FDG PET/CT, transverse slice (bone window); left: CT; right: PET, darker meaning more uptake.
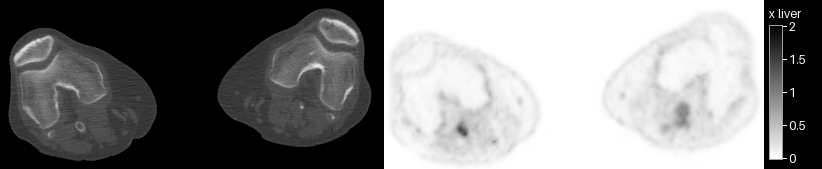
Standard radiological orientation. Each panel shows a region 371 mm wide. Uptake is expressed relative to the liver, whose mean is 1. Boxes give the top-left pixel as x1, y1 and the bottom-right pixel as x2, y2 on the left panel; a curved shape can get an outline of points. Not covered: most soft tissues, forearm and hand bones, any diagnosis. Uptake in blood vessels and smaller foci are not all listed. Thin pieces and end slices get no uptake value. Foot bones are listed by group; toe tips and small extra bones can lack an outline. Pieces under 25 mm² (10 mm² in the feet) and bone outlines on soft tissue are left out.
Level of the knees.
Left femur, x1=269 y1=34 x2=356 y2=111, mean uptake 0.1 times the liver's. Right femur x1=19 y1=51 x2=106 y2=129: mean uptake 0.1 times the liver's. The left patella is at x1=318 y1=17 x2=358 y2=46, mean uptake 0.1 times the liver's. The right patella is at x1=13 y1=35 x2=53 y2=66, mean uptake 0.1 times the liver's.
Focal uptake in the right knee region, at x1=72 y1=123 x2=83 y2=136: peak uptake 1.4 times the liver's mean. A blood vessel, other physiologic uptake, inflammation or a lesion can look like this.